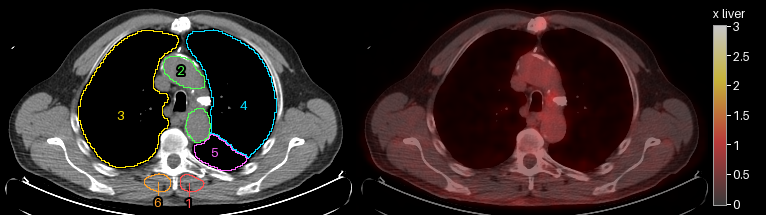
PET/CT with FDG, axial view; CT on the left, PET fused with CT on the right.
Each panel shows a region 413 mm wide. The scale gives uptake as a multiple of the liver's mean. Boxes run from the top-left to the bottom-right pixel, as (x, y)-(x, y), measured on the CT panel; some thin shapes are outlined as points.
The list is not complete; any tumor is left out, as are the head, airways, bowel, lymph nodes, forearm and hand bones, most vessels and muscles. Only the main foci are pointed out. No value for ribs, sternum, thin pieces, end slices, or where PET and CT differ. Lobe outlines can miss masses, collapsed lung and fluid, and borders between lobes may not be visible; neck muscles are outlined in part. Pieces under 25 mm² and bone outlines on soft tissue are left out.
Thoracic level.
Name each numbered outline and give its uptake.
1: left deep back muscles, mean uptake 0.3 times the liver's
2: aorta, mean uptake 0.7 times the liver's
3: right upper lobe, mean uptake 0.2 times the liver's
4: left upper lobe, mean uptake 0.2 times the liver's
5: left lower lobe, mean uptake 0.3 times the liver's
6: right deep back muscles, mean uptake 0.3 times the liver's
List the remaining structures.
Left scapula: outline (295, 137) (302, 139) (303, 142) (290, 148) (286, 160) (264, 177) (258, 190) (237, 192) (241, 186) (259, 180) (279, 164) (286, 156) (290, 140)
Right scapula: outline (54, 137) (62, 141) (67, 157) (76, 167) (97, 181) (109, 185) (113, 192) (90, 189) (89, 178) (68, 162) (63, 148) (58, 144) (48, 142) (48, 139)
Sternum: (171, 17)-(190, 32)
Vertebrae (parts of two levels): (163, 129)-(186, 145) and outline (162, 138) (169, 145) (183, 148) (184, 157) (199, 168) (203, 175) (198, 176) (188, 171) (170, 174) (149, 170) (162, 158) and (171, 173)-(176, 189)
Right ribs: (88, 36)-(122, 76) and (72, 117)-(78, 132) and (79, 142)-(89, 154) and (95, 164)-(115, 175)
Left ribs: outline (254, 46) (262, 52) (277, 78) (282, 100) (279, 117) (277, 116) (277, 97) (272, 75) and (262, 139)-(273, 154) and outline (189, 151) (198, 161) (208, 167) (224, 172) (230, 179) (222, 179) (211, 174) (209, 171) (201, 169) (197, 163) (188, 157) (187, 153) and (243, 163)-(255, 173)